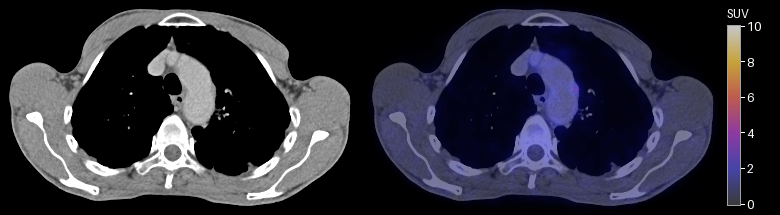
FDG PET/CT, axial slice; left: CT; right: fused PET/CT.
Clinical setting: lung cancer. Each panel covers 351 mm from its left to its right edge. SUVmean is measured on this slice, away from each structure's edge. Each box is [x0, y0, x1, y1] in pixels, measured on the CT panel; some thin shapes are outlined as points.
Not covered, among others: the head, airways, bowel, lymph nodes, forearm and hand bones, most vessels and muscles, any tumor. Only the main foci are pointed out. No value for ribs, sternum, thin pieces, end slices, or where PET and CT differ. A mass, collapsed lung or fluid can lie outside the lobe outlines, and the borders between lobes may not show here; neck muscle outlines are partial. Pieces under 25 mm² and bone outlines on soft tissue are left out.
Thoracic level.
[{"structure": "left lower lobe", "location": "[193, 134, 250, 173]"}, {"structure": "left upper lobe", "location": "[173, 27, 289, 164]", "uptake": "SUVmean 0.5"}, {"structure": "right upper lobe", "location": "[71, 27, 172, 167]", "uptake": "SUVmean 0.4"}, {"structure": "aorta", "location": "[179, 60, 213, 124]", "uptake": "SUVmean 1.4"}, {"structure": "left deep back muscles", "location": "[174, 170, 203, 187]", "uptake": "SUVmean 0.7"}, {"structure": "right deep back muscles", "location": "[137, 168, 164, 186]", "uptake": "SUVmean 0.7"}, {"structure": "left scapula", "location": "outline 318,130 325,131 327,135 316,141 307,157 281,178 275,187 278,193 276,195 248,198 249,193 269,189 286,170 297,164 305,156 311,138"}, {"structure": "right scapula", "location": "outline 31,112 40,114 46,140 50,148 62,158 69,172 77,180 97,187 97,193 67,185 62,181 68,177 66,169 46,145 39,126 27,118 27,114"}, {"structure": "sternum", "location": "[160, 13, 202, 25]"}, {"structure": "vertebrae (parts of two levels)", "location": "[164, 116, 184, 127] and outline 162,124 168,134 180,133 184,128 186,153 203,168 203,172 197,173 187,166 168,169 160,164 147,172 137,172 137,167 159,150 157,133 and [165, 173, 172, 187]", "uptake": "SUVmean 1.4"}, {"structure": "right ribs", "location": "[84, 54, 101, 84] and [65, 107, 72, 123] and [67, 136, 76, 152] and [151, 138, 156, 151] and [87, 162, 118, 175]"}, {"structure": "left ribs", "location": "[257, 54, 275, 83] and [290, 108, 298, 126] and [284, 133, 295, 152] and [189, 139, 193, 153] and [248, 157, 277, 178]"}]